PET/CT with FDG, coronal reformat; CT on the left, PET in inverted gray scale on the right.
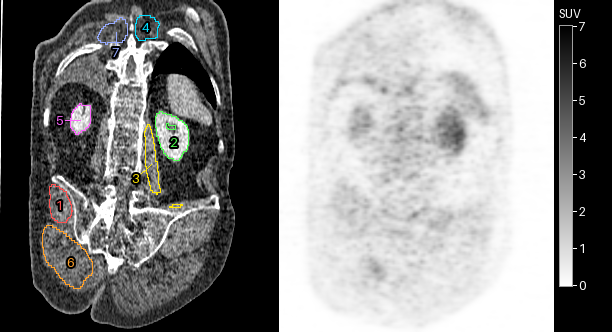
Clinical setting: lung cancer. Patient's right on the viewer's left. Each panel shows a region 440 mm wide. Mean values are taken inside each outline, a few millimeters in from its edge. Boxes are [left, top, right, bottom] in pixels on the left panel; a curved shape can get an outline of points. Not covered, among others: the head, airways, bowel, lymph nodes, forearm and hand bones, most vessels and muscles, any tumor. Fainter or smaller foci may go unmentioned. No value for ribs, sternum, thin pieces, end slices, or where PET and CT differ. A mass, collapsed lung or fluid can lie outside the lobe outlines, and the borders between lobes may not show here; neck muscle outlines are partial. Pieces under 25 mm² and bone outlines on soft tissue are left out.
The plane lies in the back part of the trunk.
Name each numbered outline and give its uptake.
1: right gluteus medius, SUVmean about 1.3
2: left kidney, SUVmean about 3.3
3: left iliopsoas, SUVmean about 1.2
4: left deep back muscles, SUVmean about 0.6
5: right kidney
6: right gluteus maximus, SUVmean about 0.8
7: right deep back muscles, SUVmean about 0.7
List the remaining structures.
Left lower lobe: outline 174,43 179,43 184,47 206,73 212,86 215,106 208,100 201,86 186,74 160,72 152,78 159,56; SUVmean about 0.3
Spleen: [167, 75, 211, 125]; SUVmean about 1.9
Left gluteus maximus: [114, 255, 202, 314]; SUVmean about 0.7
Left gluteus medius: [164, 210, 216, 256]; SUVmean about 0.9
Right psoas: [90, 116, 105, 170]; SUVmean about 1.2
Left hip bone: outline 211,195 217,195 218,209 201,209 177,218 169,225 162,245 153,254 148,252 145,247 146,233 150,225 158,218 159,210 169,210 170,212 187,210 198,204 206,203 210,200; SUVmean about 1.4
Right hip bone: outline 53,174 59,174 73,188 78,189 86,201 88,220 85,227 85,237 81,243 79,243 73,228 74,208 71,197 66,190 52,181 51,176; SUVmean about 1.3
Sacrum: [84, 203, 158, 273]; SUVmean about 1.2
Left scapula: [188, 8, 196, 18]
Vertebrae (parts of 10 levels): [130, 24, 132, 29] and [126, 34, 135, 46] and [109, 41, 152, 59] and [116, 58, 145, 82] and [111, 83, 145, 102] and [109, 101, 144, 127] and [108, 126, 141, 145] and [107, 146, 140, 168] and [103, 167, 140, 183] and [98, 186, 115, 202] and [132, 189, 149, 202]; SUVmean about 1.7
Right ribs: outline 93,43 100,45 99,48 91,52 77,53 56,76 60,62 64,58 69,54 76,53 82,47 92,45 and [106, 62, 108, 67] and [44, 109, 47, 125]
Left ribs: outline 174,28 178,28 190,36 196,50 187,40 167,33 and [149, 41, 166, 50] and [147, 64, 151, 72] and [211, 79, 220, 104] and [218, 141, 223, 151]
Increased uptake in or close to the left kidney lies at [175, 131, 181, 136]; peak SUV 5.0 in this picture.